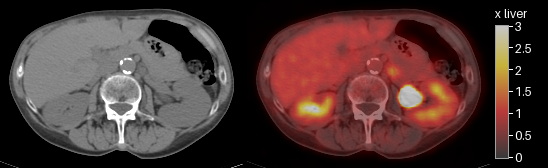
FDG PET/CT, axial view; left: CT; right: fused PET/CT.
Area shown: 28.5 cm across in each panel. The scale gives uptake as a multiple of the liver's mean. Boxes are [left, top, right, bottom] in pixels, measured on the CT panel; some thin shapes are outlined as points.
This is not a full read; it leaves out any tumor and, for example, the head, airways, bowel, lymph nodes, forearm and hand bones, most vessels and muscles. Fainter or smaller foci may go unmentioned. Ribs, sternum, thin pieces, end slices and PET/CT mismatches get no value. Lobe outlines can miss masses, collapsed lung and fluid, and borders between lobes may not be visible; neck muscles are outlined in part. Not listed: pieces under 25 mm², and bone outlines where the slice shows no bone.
Abdomen.
Left kidney [158, 80, 210, 125]: about 1.5 x liver. Right kidney [44, 94, 84, 125]: about 1.9 x liver. Liver, [24, 19, 149, 107], mean uptake on this slice 1.0 times the whole liver's mean. The pancreas is at [118, 43, 143, 54]. Stomach with its contents, [143, 39, 178, 70], about 0.7 x liver. Aorta at [120, 58, 135, 72]. The IVC is at [98, 62, 116, 74]. Left paraspinal muscles, [126, 122, 172, 150], about 0.4 x liver. The right paraspinal muscles are at [71, 122, 117, 148], about 0.4 x liver. The left psoas muscle is at [144, 89, 152, 111]. Right psoas muscle at [89, 91, 96, 109]. Vertebra outline 116,75 130,77 138,84 140,98 136,107 139,112 152,118 137,113 133,115 134,118 128,118 123,124 121,143 117,123 113,118 107,117 106,104 100,93 103,83: about 0.7 x liver. Right rib: [26, 96, 35, 112]. Left ribs: [219, 69, 226, 82] and [211, 103, 217, 114].
On PET there is increased uptake at [151, 85, 175, 107] and [188, 87, 192, 91], in or next to the left kidney (brightest of these: peak above the display maximum of 3 x liver). On PET there is increased uptake at [53, 103, 78, 114], in or next to the right kidney (peak above the display maximum of 3 x liver).